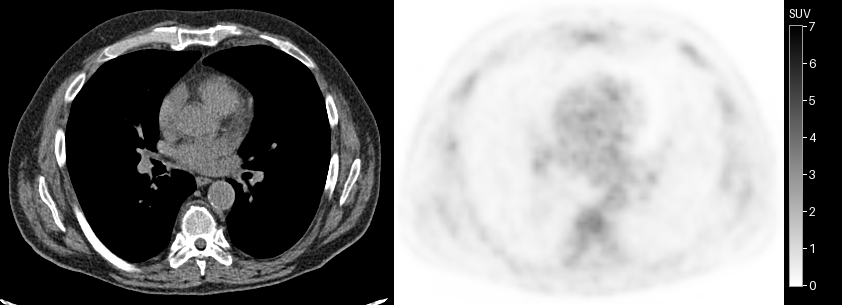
18F-FDG PET/CT, transverse slice; left: CT; right: PET, darker meaning more uptake.
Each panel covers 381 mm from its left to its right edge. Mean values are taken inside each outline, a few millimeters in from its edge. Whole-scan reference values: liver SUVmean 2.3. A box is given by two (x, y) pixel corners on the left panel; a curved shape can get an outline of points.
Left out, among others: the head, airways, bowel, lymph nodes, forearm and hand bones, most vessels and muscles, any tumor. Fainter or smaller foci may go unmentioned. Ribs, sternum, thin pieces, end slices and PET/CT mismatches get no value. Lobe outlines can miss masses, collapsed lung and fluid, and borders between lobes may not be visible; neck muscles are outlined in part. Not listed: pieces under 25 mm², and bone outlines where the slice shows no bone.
Chest.
[{"structure": "left lower lobe", "location": "(226, 172)-(321, 257)", "uptake": "SUVmean about 0.4, well below the liver"}, {"structure": "right lower lobe", "location": "(72, 168)-(194, 261)", "uptake": "SUVmean about 0.4, well below the liver"}, {"structure": "right middle lobe", "location": "(66, 51)-(197, 168)", "uptake": "SUVmean about 0.3, well below the liver"}, {"structure": "left upper lobe", "location": "(203, 46)-(328, 193)", "uptake": "SUVmean about 0.3, well below the liver"}, {"structure": "right upper lobe", "location": "(66, 141)-(96, 179)"}, {"structure": "myocardium", "location": "(230, 103)-(252, 126)"}, {"structure": "left atrium", "location": "(177, 140)-(227, 170)", "uptake": "SUVmean about 1.8, below the liver"}, {"structure": "right atrium", "location": "(156, 89)-(180, 132)", "uptake": "SUVmean about 1.5, below the liver"}, {"structure": "right ventricle", "location": "(195, 74)-(238, 113)", "uptake": "SUVmean about 1.6, below the liver"}, {"structure": "aorta", "location": "(175, 106)-(213, 136) and (208, 180)-(234, 210)", "uptake": "SUVmean about 1.9, below the liver"}, {"structure": "pulmonary artery", "location": "(255, 174)-(264, 180)"}, {"structure": "left deep back muscles", "location": "(206, 260)-(245, 281)", "uptake": "SUVmean about 0.7"}, {"structure": "right deep back muscles", "location": "(160, 262)-(197, 282)", "uptake": "SUVmean about 0.8"}, {"structure": "left scapula", "location": "outline (357, 159) (359, 160) (357, 177) (346, 198) (341, 203) (344, 186) (352, 165)"}, {"structure": "right scapula", "location": "outline (41, 177) (54, 203) (63, 229) (58, 226) (51, 209) (41, 198) (39, 192) (39, 179)"}, {"structure": "sternum", "location": "(178, 28)-(216, 48)"}, {"structure": "vertebrae (parts of two levels)", "location": "(171, 206)-(231, 267) and (197, 260)-(204, 273)", "uptake": "SUVmean about 2.5"}, {"structure": "right ribs", "location": "(64, 74)-(83, 100) and (55, 131)-(65, 167) and outline (77, 212) (85, 220) (99, 244) (131, 268) (120, 267) (95, 248) (84, 233) and (168, 234)-(184, 260)"}, {"structure": "left ribs", "location": "(290, 48)-(313, 67) and (326, 97)-(336, 127) and (325, 155)-(337, 197) and (215, 230)-(230, 254)"}]